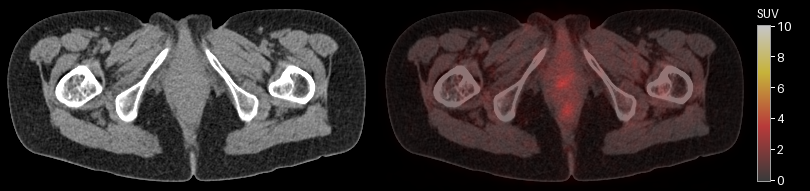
FDG PET/CT, axial slice; CT on the left, PET fused with CT on the right.
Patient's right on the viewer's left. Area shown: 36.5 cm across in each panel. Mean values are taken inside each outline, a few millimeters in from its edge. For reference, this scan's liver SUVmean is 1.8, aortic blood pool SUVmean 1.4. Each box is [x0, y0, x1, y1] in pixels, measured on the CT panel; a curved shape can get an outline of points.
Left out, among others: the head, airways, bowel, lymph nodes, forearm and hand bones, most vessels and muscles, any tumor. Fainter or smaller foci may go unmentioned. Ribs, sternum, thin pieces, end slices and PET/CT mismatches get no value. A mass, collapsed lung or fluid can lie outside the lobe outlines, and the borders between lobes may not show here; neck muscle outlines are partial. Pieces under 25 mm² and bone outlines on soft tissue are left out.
Pelvis.
| Structure | Location | Uptake |
|---|---|---|
| left gluteus maximus | [228, 107, 327, 153] | SUVmean about 0.6 |
| right gluteus maximus | [52, 110, 157, 155] | SUVmean about 0.6 |
| right iliopsoas | [86, 59, 94, 67] | - |
| left inferior pubic (ischiopubic) ramus and ischium | outline 206,49 218,59 236,86 257,98 257,112 251,120 239,117 235,99 207,58 | SUVmean about 0.9 |
| right inferior pubic (ischiopubic) ramus and ischium | outline 164,49 165,57 152,70 140,92 135,117 123,120 115,108 115,99 144,77 153,59 | SUVmean about 0.7 |
| left femur | [269, 65, 314, 104] | SUVmean about 0.9 |
| right femur | [54, 66, 100, 107] | SUVmean about 0.8 |